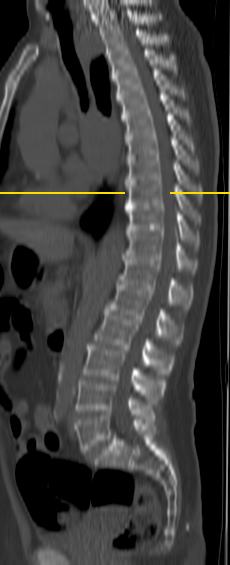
The yellow line on this side view shows where the following axial slice lies.
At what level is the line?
The line runs through the body of T9.
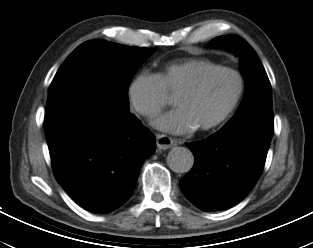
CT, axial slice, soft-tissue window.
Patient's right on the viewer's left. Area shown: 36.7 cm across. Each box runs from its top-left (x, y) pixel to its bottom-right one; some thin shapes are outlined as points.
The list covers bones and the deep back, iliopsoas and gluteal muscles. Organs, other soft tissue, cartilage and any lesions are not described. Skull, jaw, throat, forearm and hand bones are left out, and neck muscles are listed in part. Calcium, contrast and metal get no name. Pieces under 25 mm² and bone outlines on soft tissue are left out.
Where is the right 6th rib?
At (44, 66) to (55, 86).
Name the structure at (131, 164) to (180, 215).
T9 vertebra.
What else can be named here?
Right deep back muscles: (118, 211) to (153, 226)
Left 9th rib: outline (245, 201) (247, 202) (238, 211) (228, 217) (222, 219) (205, 217) (206, 214) (226, 212)
Left 7th rib: (274, 116) to (280, 135)
Right scapula: (32, 177) to (50, 193)
Part of T8: (156, 216) to (159, 226)
Left 8th rib: (265, 150) to (271, 170)
Right 7th rib: (37, 108) to (43, 127)
Sternum: (155, 36) to (170, 44)
Right 9th rib: outline (63, 193) (83, 211) (93, 216) (102, 217) (104, 220) (93, 221) (84, 218) (66, 203) (61, 195)
Left 6th rib: (264, 63) to (275, 86)
Left deep back muscles: (161, 211) to (198, 226)
Right 8th rib: (43, 145) to (50, 165)